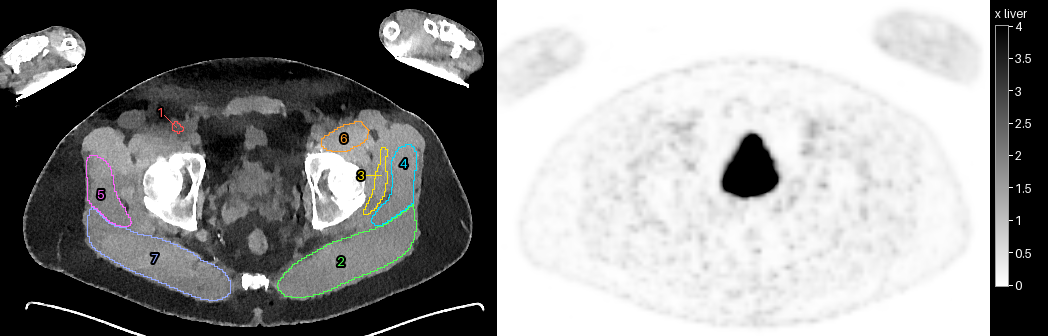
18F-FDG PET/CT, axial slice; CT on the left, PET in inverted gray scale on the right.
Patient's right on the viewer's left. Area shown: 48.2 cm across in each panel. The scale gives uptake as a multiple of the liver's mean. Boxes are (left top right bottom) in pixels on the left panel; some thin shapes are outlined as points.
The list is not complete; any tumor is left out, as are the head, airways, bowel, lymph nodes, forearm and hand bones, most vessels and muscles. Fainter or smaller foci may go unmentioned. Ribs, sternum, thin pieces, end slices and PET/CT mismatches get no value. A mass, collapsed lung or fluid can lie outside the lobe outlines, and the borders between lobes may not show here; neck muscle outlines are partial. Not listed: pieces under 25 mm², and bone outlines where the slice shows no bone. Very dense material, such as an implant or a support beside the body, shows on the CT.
Pelvic level.
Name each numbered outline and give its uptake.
1: right external iliac or femoral artery
2: left gluteus maximus, mean uptake 0.2 times the liver's
3: left gluteus minimus, mean uptake 0.3 times the liver's
4: left gluteus medius, mean uptake 0.2 times the liver's
5: right gluteus medius, mean uptake 0.2 times the liver's
6: left iliopsoas, mean uptake 0.3 times the liver's
7: right gluteus maximus, mean uptake 0.2 times the liver's
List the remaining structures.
Urinary bladder: (232 160 275 193) and (245 131 266 147); peak above 4 times the liver's mean, the top of the scale
Left external iliac or femoral artery: (323 117 334 128)
Left external iliac or femoral vein: (311 124 323 139)
Right external iliac or femoral vein: (184 129 199 143)
Right gluteus minimus: (120 177 148 216); mean uptake 0.3 times the liver's
Right iliopsoas: (138 126 179 151); mean uptake 0.3 times the liver's
Left ilium and acetabulum: (304 151 364 228); mean uptake 0.3 times the liver's
Right ilium and acetabulum: (146 153 205 230); mean uptake 0.3 times the liver's
Sacrum: (242 275 268 288); mean uptake 0.3 times the liver's
Left femur: (327 162 366 201); mean uptake 0.1 times the liver's
Right femur: (143 157 183 202); mean uptake 0.2 times the liver's
Increased uptake in or close to the urinary bladder lies at (224 133 281 198); peak above 4 times the liver's mean, the top of the scale. The bladder's area of uptake on PET is larger than its outline on the CT.